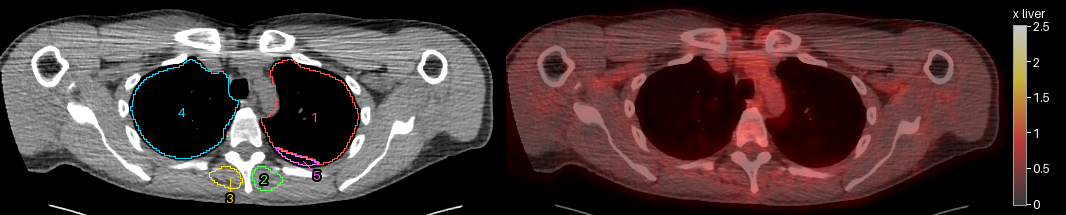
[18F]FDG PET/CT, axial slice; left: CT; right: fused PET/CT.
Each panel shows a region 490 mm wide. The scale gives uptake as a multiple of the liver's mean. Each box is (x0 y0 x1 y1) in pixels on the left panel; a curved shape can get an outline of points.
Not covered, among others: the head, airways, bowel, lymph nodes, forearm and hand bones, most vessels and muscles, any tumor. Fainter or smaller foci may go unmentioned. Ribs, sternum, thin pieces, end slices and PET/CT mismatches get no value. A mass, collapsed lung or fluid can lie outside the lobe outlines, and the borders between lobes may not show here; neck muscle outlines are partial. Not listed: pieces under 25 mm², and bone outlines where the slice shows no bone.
The slice passes through the chest.
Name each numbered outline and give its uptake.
1: left upper lobe, mean uptake 0.2 times the liver's
2: left deep back muscles, mean uptake 0.5 times the liver's
3: right deep back muscles, mean uptake 0.5 times the liver's
4: right upper lobe, mean uptake 0.2 times the liver's
5: left lower lobe
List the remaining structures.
Left clavicle: (260 31 295 53); mean uptake 0.5 times the liver's
Right clavicle: (173 29 220 53); mean uptake 0.5 times the liver's
Left humerus: (418 50 447 83); mean uptake 0.2 times the liver's
Right humerus: (31 46 68 87); mean uptake 0.2 times the liver's
Left scapula: outline 411,117 413,119 410,130 405,134 395,135 383,156 367,172 341,189 346,180 358,176 383,153 394,123
Right scapula: outline 70,99 92,112 107,144 127,163 139,167 148,179 127,168 106,146 95,126 80,123 73,117 67,106; mean uptake 0.4 times the liver's
Vertebrae (parts of two levels): (231 112 260 147) and (229 152 237 156) and (252 152 262 157) and outline 226,154 239,158 244,163 250,163 252,158 263,155 262,160 251,168 250,191 244,190 246,183 243,174 236,165 226,159; mean uptake 0.8 times the liver's
Right ribs: (163 54 187 63) and (126 74 139 88) and (118 100 126 116) and (126 126 140 150) and (172 162 207 168)
Left ribs: (292 54 320 65) and (346 75 359 93) and (361 108 368 122) and (351 135 364 156) and (283 166 322 177)